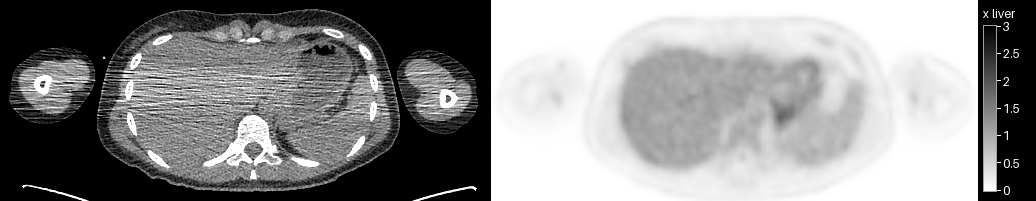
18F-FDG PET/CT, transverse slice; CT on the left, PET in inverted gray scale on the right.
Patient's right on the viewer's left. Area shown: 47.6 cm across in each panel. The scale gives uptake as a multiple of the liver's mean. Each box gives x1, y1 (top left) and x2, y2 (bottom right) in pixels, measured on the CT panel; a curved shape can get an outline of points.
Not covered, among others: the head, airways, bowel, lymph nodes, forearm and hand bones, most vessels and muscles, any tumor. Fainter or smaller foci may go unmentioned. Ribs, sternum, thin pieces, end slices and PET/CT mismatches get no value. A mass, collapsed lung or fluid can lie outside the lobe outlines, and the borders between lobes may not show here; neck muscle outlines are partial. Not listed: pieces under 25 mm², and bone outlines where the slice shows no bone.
Abdomen.
Liver x1=132 y1=38 x2=300 y2=159: here 1.0 times the whole liver's mean. Spleen x1=286 y1=76 x2=371 y2=158: mean uptake 0.8 times the liver's. Stomach x1=279 y1=42 x2=352 y2=132: mean uptake 0.9 times the liver's. Aorta, x1=259 y1=97 x2=278 y2=118, mean uptake 0.8 times the liver's. Left deep back muscles, x1=258 y1=162 x2=305 y2=179, mean uptake 0.3 times the liver's. Right deep back muscles x1=205 y1=163 x2=250 y2=178: mean uptake 0.3 times the liver's. Left humerus x1=440 y1=89 x2=456 y2=108: mean uptake 0.2 times the liver's. Right humerus, x1=34 y1=75 x2=51 y2=94, mean uptake 0.2 times the liver's. Vertebrae (parts of two levels) x1=228 y1=115 x2=281 y2=164 and x1=251 y1=171 x2=254 y2=178: mean uptake 0.9 times the liver's. The right ribs are at x1=154 y1=35 x2=170 y2=44 and x1=131 y1=54 x2=140 y2=67 and x1=126 y1=82 x2=131 y2=99 and x1=128 y1=114 x2=136 y2=134 and x1=205 y1=143 x2=235 y2=165 and x1=148 y1=151 x2=168 y2=167. Left ribs: x1=325 y1=29 x2=342 y2=37 and x1=360 y1=46 x2=370 y2=59 and x1=371 y1=75 x2=376 y2=90 and x1=371 y1=103 x2=376 y2=119 and x1=348 y1=137 x2=364 y2=156 and x1=272 y1=145 x2=277 y2=152 and x1=292 y1=159 x2=317 y2=165.